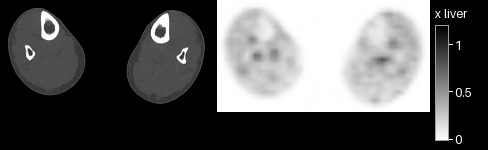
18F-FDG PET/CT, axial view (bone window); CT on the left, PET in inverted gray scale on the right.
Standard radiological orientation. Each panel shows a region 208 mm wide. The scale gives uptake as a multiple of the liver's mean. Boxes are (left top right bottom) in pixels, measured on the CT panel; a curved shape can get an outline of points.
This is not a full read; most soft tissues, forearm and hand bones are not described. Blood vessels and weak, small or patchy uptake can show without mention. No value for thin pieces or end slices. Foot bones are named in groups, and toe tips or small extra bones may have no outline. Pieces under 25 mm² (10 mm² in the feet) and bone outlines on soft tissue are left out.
Lower legs.
Structures:
- Left fibula: (177 46 188 64)
- Right fibula: (25 43 35 59)
- Left tibia: (151 13 170 44); mean uptake 0.1 times the liver's
- Right tibia: (40 10 59 41); mean uptake 0.1 times the liver's